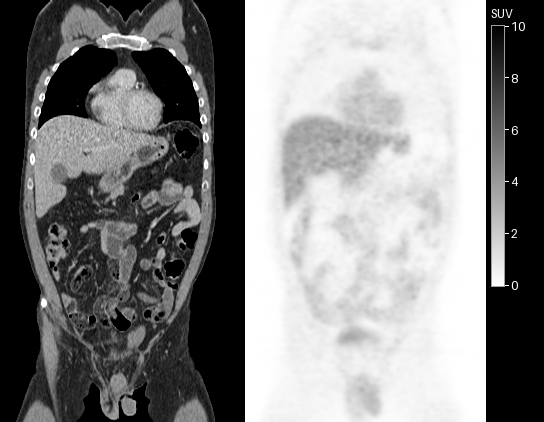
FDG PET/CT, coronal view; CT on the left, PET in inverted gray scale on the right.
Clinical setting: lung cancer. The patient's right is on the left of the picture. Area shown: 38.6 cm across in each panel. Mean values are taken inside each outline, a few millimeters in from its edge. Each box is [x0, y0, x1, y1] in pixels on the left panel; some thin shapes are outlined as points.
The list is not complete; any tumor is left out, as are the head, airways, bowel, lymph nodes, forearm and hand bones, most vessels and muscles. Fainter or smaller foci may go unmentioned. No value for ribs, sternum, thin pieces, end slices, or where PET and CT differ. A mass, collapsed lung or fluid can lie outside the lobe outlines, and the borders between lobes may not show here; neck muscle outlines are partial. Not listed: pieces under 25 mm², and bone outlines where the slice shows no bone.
The plane lies in the front part of the trunk.
The gallbladder is at [51, 163, 66, 183], SUVmean 2.9. The liver is at [34, 116, 153, 217], SUVmean 3.1. Left lower lobe: [193, 120, 200, 127]. The right lower lobe is at [38, 124, 41, 127]. The right middle lobe is at [39, 83, 94, 123], SUVmean 0.5. Left upper lobe [132, 49, 199, 123]: SUVmean 0.5. Right upper lobe, [48, 45, 116, 87], SUVmean 0.5. The pancreas is at [106, 184, 123, 200]. The stomach is at outline 154,137 163,137 168,144 167,151 163,157 136,168 126,181 111,190 104,190 100,183 104,174 114,171 118,165 130,158 135,150, SUVmean 1.7. The myocardium is at [120, 88, 163, 130], SUVmean 1.8. Right atrium: [90, 83, 98, 91]. Left ventricle, [129, 94, 156, 125], SUVmean 2.3. The right ventricle is at [94, 71, 133, 128], SUVmean 2.2. Portal and splenic vein: [84, 148, 94, 153]. Pulmonary artery at [119, 69, 134, 80]. The right ilium is at [41, 298, 45, 307]. Sternum: [104, 34, 142, 50]. Right ribs: [71, 47, 78, 55] and [52, 64, 58, 70] and [45, 77, 48, 83] and [39, 94, 44, 100] and [35, 107, 39, 117] and [31, 128, 36, 138] and [30, 154, 34, 164] and [28, 178, 32, 188]. Left ribs at [169, 49, 173, 55] and [185, 66, 189, 74] and [192, 83, 197, 89] and [198, 99, 202, 106] and [200, 114, 205, 123] and [203, 133, 207, 142] and [204, 161, 206, 168] and [202, 182, 207, 188].